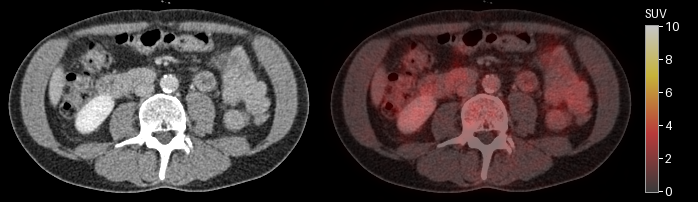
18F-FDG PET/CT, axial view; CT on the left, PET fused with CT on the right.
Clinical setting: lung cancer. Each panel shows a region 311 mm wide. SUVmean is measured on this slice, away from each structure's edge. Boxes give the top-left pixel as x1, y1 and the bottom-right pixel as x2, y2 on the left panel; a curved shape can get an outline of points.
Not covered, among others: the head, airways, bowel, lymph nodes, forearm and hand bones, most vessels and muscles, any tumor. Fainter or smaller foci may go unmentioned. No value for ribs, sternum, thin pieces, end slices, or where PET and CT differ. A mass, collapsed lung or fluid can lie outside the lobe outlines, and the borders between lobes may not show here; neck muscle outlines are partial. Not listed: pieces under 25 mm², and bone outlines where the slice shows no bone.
The slice passes through the abdomen.
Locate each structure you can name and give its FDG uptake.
| Structure | Location | Uptake |
|---|---|---|
| right kidney | x1=75 y1=94 x2=113 y2=132 | mean SUV 2.1 |
| liver | x1=49 y1=67 x2=63 y2=104 | - |
| aorta | x1=160 y1=74 x2=177 y2=90 | mean SUV 1.8 |
| IVC | x1=135 y1=82 x2=153 y2=95 | - |
| left paraspinal muscles | x1=169 y1=145 x2=226 y2=183 | mean SUV 0.8 |
| right paraspinal muscles | x1=97 y1=148 x2=157 y2=183 | mean SUV 0.7 |
| left psoas muscle | x1=187 y1=91 x2=213 y2=132 | mean SUV 0.8 |
| right psoas muscle | x1=111 y1=102 x2=134 y2=137 | mean SUV 0.8 |
| vertebra | outline 155,95 171,96 181,104 184,128 158,129 149,135 162,146 181,135 189,149 187,152 183,148 171,150 163,178 159,177 162,158 157,149 144,142 116,146 141,132 139,109 | mean SUV 1.9 |